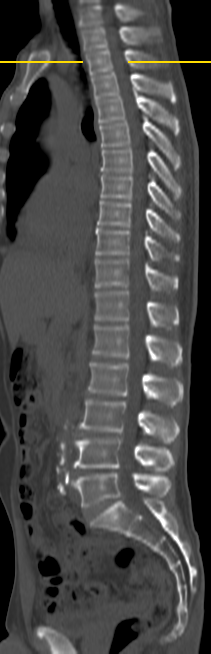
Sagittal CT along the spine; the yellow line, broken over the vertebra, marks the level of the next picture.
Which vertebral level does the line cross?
Level: T3.
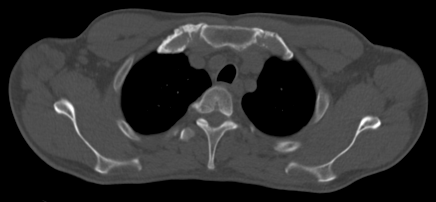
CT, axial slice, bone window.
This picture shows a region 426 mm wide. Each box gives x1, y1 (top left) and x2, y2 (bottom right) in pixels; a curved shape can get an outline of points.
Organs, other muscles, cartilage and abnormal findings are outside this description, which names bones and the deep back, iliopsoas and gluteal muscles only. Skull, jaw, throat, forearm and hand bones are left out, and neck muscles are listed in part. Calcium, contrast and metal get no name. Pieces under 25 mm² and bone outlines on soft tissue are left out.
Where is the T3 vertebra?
At x1=197 y1=86 x2=232 y2=116 and outline 197,120 207,121 213,128 224,121 233,121 239,126 230,128 219,137 213,152 213,168 208,167 208,137 204,129 197,125.
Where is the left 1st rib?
At x1=271 y1=32 x2=292 y2=59.
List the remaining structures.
Right 1st rib: x1=157 y1=26 x2=187 y2=53
Right 4th rib: x1=165 y1=127 x2=179 y2=138
Left scapula: outline 366,115 377,117 380,124 376,129 362,131 353,144 332,163 330,168 336,175 335,178 326,182 318,182 314,175 302,169 293,168 287,172 288,174 285,172 285,168 292,160 306,166 317,166 332,159 350,144 361,119
Right 2nd rib: x1=114 y1=57 x2=132 y2=90
Right 3rd rib: x1=117 y1=120 x2=139 y2=139
Left 3rd rib: x1=274 y1=142 x2=299 y2=151
Left deep back muscles: x1=219 y1=134 x2=252 y2=164
Left 2nd rib: x1=314 y1=91 x2=327 y2=122
Right scapula: outline 62,98 73,105 80,134 100,154 118,161 137,159 139,168 122,165 107,173 96,170 95,154 77,134 72,122 54,109 54,103
Sternum: x1=199 y1=23 x2=258 y2=50
Part of T4: x1=180 y1=128 x2=193 y2=139
Right deep back muscles: x1=176 y1=134 x2=207 y2=162